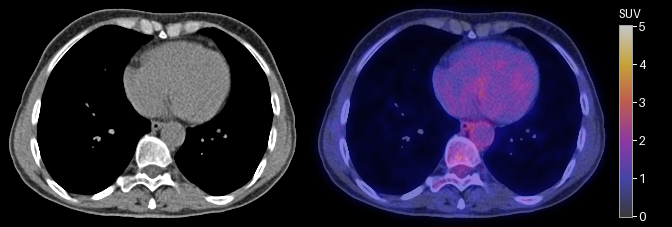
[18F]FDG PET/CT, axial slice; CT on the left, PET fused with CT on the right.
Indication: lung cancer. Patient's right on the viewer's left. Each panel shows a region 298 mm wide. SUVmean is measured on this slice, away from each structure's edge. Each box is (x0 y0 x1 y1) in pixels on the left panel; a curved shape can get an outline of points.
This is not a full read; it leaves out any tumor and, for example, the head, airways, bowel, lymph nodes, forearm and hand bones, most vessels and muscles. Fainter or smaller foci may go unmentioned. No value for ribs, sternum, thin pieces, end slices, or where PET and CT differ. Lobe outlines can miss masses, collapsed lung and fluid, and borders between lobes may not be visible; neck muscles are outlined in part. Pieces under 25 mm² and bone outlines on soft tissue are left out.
Chest.
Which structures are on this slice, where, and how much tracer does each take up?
| Structure | Location | Uptake |
|---|---|---|
| left lower lobe | (175 83 272 195) | SUVmean 0.5 |
| right lower lobe | (38 79 149 193) | SUVmean 0.4 |
| right middle lobe | (48 25 151 98) | SUVmean 0.3 |
| left upper lobe | outline 205,28 218,29 240,43 260,66 266,82 256,82 230,96 232,63 211,36 201,33 | SUVmean 0.3 |
| myocardium | outline 205,49 220,51 229,60 232,87 220,112 211,119 198,122 189,116 208,111 224,90 222,63 215,56 207,56 178,85 174,98 169,88 182,66 | SUVmean 1.6 |
| left atrium | (169 100 188 116) | - |
| right atrium | (121 65 168 115) | SUVmean 1.5 |
| left ventricle | (175 57 224 115) | SUVmean 1.7 |
| right ventricle | (142 40 206 87) | SUVmean 1.4 |
| aorta | (161 122 184 147) | SUVmean 1.6 |
| left deep back muscles | (158 188 201 209) | SUVmean 0.8 |
| right deep back muscles | (110 188 148 205) | SUVmean 0.8 |
| vertebrae (parts of two levels) | (136 137 171 168) and (121 173 178 192) and (149 199 154 207) | SUVmean 1.8 |
| right ribs | (48 36 80 72) and (32 100 40 124) and (32 139 40 165) and (93 178 124 198) and (48 180 75 201) | - |
| left ribs | (246 45 268 73) and (272 94 278 115) and (269 129 275 150) and (247 160 265 187) and (205 196 231 204) | - |